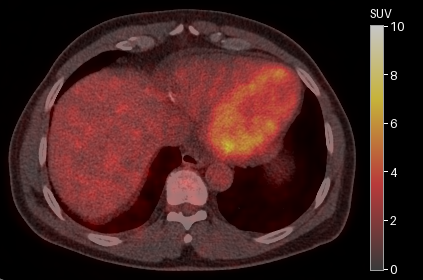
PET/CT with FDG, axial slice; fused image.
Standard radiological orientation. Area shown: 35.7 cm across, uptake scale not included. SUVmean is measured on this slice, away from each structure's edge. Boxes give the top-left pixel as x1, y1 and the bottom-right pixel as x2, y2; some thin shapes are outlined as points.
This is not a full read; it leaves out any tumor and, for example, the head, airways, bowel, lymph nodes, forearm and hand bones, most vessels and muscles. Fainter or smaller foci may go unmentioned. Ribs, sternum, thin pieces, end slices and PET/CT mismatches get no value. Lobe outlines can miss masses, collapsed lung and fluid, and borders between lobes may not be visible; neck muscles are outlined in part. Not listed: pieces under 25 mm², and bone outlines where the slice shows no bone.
Level of the lung bases and upper abdomen.
On this slice:
Liver: x1=49 y1=69 x2=166 y2=219; SUVmean 2.4
Left lower lobe: x1=218 y1=117 x2=326 y2=231; SUVmean 0.7
Right lower lobe: outline 169,147 178,150 180,162 166,173 157,202 146,220 134,228 114,233 102,233 85,225 106,224 129,212 141,199 153,164 and x1=72 y1=217 x2=83 y2=223; SUVmean 1.2
Right middle lobe: outline 104,52 118,52 118,54 102,60 97,68 84,72 62,88 82,64
Left upper lobe: x1=298 y1=90 x2=322 y2=120
Myocardium: outline 272,64 288,67 298,78 300,102 294,116 268,145 246,157 229,156 207,137 204,115 238,84; SUVmean 4.2
Left ventricle: x1=226 y1=73 x2=292 y2=137; SUVmean 3.6
Right ventricle: x1=172 y1=58 x2=271 y2=116; SUVmean 2.2
Aorta: x1=206 y1=161 x2=232 y2=191; SUVmean 2.2
Inferior vena cava: x1=156 y1=120 x2=186 y2=145; SUVmean 2.0
Left deep back muscles: x1=193 y1=223 x2=248 y2=256; SUVmean 0.8
Right deep back muscles: x1=127 y1=223 x2=181 y2=256; SUVmean 0.7
Vertebra: x1=166 y1=169 x2=206 y2=203 and x1=167 y1=212 x2=205 y2=229; SUVmean 1.9
Right ribs: x1=45 y1=77 x2=63 y2=106 and x1=39 y1=137 x2=46 y2=163 and x1=42 y1=186 x2=61 y2=217 and x1=87 y1=234 x2=120 y2=245
Left ribs: x1=296 y1=67 x2=318 y2=94 and x1=324 y1=123 x2=332 y2=149 and x1=315 y1=177 x2=329 y2=206 and x1=256 y1=227 x2=292 y2=242